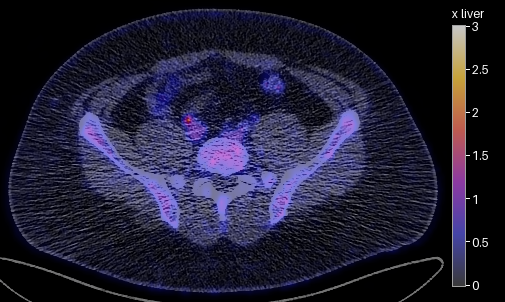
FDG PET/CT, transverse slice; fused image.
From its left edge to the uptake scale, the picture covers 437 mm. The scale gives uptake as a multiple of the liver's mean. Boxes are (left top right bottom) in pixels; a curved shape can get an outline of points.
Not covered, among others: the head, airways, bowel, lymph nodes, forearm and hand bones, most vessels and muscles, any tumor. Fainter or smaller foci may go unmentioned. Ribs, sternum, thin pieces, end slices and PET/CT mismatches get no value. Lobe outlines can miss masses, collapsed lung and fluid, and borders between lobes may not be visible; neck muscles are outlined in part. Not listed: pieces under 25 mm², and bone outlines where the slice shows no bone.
The slice passes through the pelvis.
Left iliac artery at (239 121 249 131). The right iliac artery is at (191 118 202 126). Left iliac vein at (222 129 242 138). The right iliac vein is at (187 126 201 140). The left deep back muscles are at (230 196 266 242), mean uptake 0.2 times the liver's. Right deep back muscles (182 196 216 242): mean uptake 0.2 times the liver's. Left gluteus medius (293 136 363 209): mean uptake 0.3 times the liver's. Right gluteus medius, (80 144 155 212), mean uptake 0.2 times the liver's. Left iliopsoas (250 113 336 166): mean uptake 0.2 times the liver's. The right iliopsoas is at (103 121 189 169), mean uptake 0.2 times the liver's. Left ilium, outline 347,110 353,110 358,116 358,128 327,162 298,184 287,203 286,214 271,223 271,198 283,173 312,159 327,143 340,116, mean uptake 0.7 times the liver's. Right ilium, outline 88,112 99,119 102,131 123,159 145,172 162,175 179,210 176,228 162,220 159,204 146,186 80,135 80,119, mean uptake 0.7 times the liver's. Sacrum at (262 172 276 186) and (170 175 186 188) and (243 176 255 183) and (194 179 201 186). The vertebra is at (197 138 249 172) and outline 239,181 249,184 252,189 234,195 224,207 222,218 215,198 197,194 199,187 205,183 209,183 217,192 226,193 235,189, mean uptake 0.9 times the liver's.